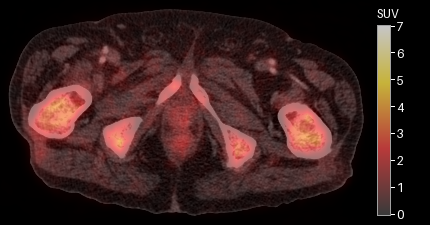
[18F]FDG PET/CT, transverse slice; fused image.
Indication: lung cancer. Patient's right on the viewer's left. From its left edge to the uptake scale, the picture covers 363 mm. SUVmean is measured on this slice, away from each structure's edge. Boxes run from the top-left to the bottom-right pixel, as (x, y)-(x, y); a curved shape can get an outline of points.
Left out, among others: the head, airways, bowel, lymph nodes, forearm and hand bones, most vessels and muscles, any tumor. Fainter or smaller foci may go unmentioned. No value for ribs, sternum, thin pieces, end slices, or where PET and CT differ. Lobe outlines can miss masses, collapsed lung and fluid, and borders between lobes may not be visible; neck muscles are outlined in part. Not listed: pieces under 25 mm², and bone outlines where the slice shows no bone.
The slice passes through the pelvis.
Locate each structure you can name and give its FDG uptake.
On this slice:
Left gluteus maximus: (197, 164)-(333, 199); SUVmean about 0.5
Right gluteus maximus: (33, 143)-(155, 193); SUVmean about 0.6
Left iliopsoas: (285, 86)-(303, 102)
Right iliopsoas: (71, 61)-(92, 79); SUVmean about 0.9
Left ischium and pubic bone: outline (193, 74) (206, 92) (218, 119) (255, 140) (252, 156) (239, 167) (227, 165) (227, 148) (219, 127) (190, 88); SUVmean about 2.3
Right ischium: (103, 117)-(142, 157); SUVmean about 2.5
Right pubic bone: (156, 75)-(179, 105)
Left femur: (278, 103)-(331, 158); SUVmean about 2.5
Right femur: (28, 84)-(91, 138); SUVmean about 2.6